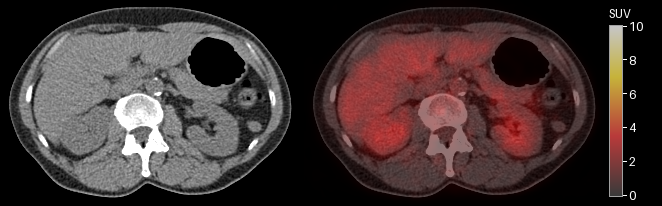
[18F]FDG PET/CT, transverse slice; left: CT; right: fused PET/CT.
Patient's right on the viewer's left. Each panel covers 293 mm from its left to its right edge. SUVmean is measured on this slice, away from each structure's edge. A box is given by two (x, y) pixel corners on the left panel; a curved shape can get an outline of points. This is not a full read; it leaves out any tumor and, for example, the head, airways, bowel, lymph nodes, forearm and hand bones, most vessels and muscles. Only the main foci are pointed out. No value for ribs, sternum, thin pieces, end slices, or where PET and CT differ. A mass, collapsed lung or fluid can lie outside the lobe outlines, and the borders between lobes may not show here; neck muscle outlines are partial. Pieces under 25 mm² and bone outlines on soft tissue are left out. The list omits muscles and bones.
Abdominal level.
Left kidney, (186, 103)-(237, 156), SUVmean about 2.3. Right kidney, (61, 106)-(107, 153), SUVmean about 2.9. The liver is at (34, 29)-(202, 142), SUVmean about 2.2. Pancreas (169, 68)-(197, 96): SUVmean about 1.8. The stomach is at (186, 35)-(244, 97), SUVmean about 0.4. Aorta (144, 77)-(163, 93): SUVmean about 1.7. Inferior vena cava, (115, 78)-(137, 93), SUVmean about 1.7.